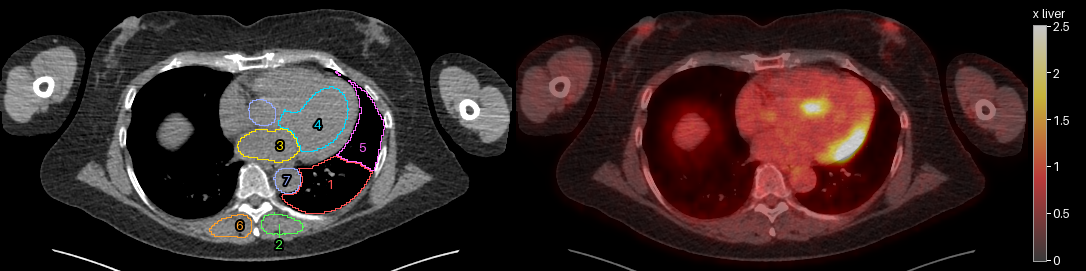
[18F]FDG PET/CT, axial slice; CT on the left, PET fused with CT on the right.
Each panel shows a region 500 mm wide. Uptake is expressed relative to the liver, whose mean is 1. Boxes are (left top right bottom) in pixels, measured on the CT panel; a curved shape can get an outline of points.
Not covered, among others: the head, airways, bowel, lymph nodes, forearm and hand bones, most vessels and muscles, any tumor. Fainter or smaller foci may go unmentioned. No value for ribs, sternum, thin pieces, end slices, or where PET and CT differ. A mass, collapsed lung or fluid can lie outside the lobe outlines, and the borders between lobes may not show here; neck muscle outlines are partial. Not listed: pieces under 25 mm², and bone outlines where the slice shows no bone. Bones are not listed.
Chest.
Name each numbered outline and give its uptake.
1: left lower lobe, mean uptake 0.4 times the liver's
2: left deep back muscles, mean uptake 0.4 times the liver's
3: left atrium, mean uptake 0.9 times the liver's
4: left ventricle, mean uptake 1.0 times the liver's
5: left upper lobe, mean uptake 0.2 times the liver's
6: right deep back muscles, mean uptake 0.4 times the liver's
7: aorta, mean uptake 0.9 times the liver's
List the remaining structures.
Right lower lobe: (129 128 240 219); mean uptake 0.4 times the liver's
Right middle lobe: (127 67 231 147); mean uptake 0.3 times the liver's
Myocardium: outline 320,80 339,80 347,84 356,97 357,116 350,136 339,150 322,159 308,160 301,157 301,152 317,151 333,143 348,119 348,100 333,85 315,91 299,110 284,108 284,104 298,92; mean uptake 2.0 times the liver's
Right atrium: (218 88 250 134); mean uptake 0.9 times the liver's
Right ventricle: (254 69 322 103); mean uptake 0.8 times the liver's